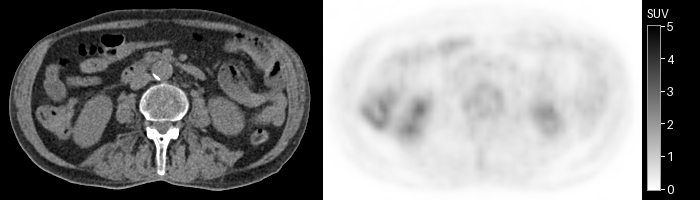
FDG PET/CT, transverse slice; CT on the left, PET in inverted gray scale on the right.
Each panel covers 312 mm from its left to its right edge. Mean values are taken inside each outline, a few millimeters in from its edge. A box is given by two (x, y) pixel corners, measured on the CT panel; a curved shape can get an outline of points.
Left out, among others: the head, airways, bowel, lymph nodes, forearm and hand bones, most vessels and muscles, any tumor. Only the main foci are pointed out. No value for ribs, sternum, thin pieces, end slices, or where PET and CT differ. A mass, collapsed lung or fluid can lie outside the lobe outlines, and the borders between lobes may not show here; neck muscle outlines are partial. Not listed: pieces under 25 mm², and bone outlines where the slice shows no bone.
Abdominal level.
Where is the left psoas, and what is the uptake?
At (192, 93)-(208, 128); SUVmean 0.8.
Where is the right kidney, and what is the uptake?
At (73, 95)-(111, 145); SUVmean 1.9.
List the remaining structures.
Right psoas: (117, 95)-(136, 123); SUVmean 0.6
Vertebra: (140, 84)-(188, 120) and (147, 129)-(177, 174); SUVmean 1.1
Right deep back muscles: (98, 139)-(154, 180); SUVmean 0.5
Left deep back muscles: (169, 141)-(220, 180); SUVmean 0.5
Inferior vena cava: (130, 73)-(149, 89)
Left kidney: (209, 98)-(243, 134); SUVmean 1.6
Aorta: (150, 62)-(173, 78); SUVmean 0.7